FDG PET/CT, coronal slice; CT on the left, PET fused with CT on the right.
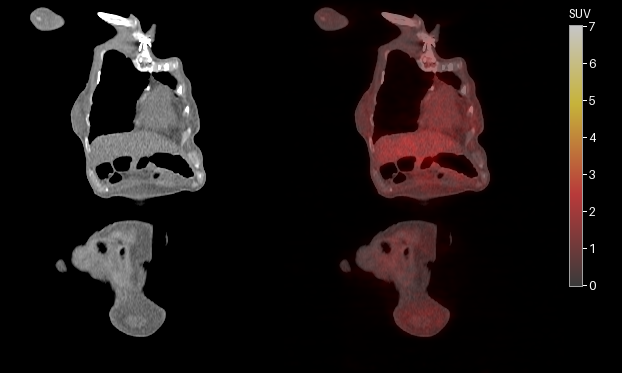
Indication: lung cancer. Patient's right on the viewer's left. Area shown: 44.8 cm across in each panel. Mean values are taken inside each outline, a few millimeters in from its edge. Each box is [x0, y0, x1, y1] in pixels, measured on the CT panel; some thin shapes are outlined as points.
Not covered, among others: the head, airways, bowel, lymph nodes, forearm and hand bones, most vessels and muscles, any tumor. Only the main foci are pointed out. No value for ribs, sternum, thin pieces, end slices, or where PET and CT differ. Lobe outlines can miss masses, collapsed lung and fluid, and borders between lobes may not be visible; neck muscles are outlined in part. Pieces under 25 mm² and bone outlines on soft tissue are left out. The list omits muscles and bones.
The plane lies in the front part of the trunk.
Liver [90, 131, 173, 164]: SUVmean 1.8. Right lower lobe at [89, 137, 92, 140]. The right middle lobe is at [89, 82, 145, 136], SUVmean 0.3. Left upper lobe: [152, 73, 176, 87]. The right upper lobe is at [99, 51, 148, 83], SUVmean 0.3. Stomach at outline 156,152 163,153 156,153 150,158 142,160 138,163 138,168 130,166 131,157 148,157 152,156 and [181, 167, 192, 177]. Right ventricle, [138, 88, 176, 126], SUVmean 1.4.